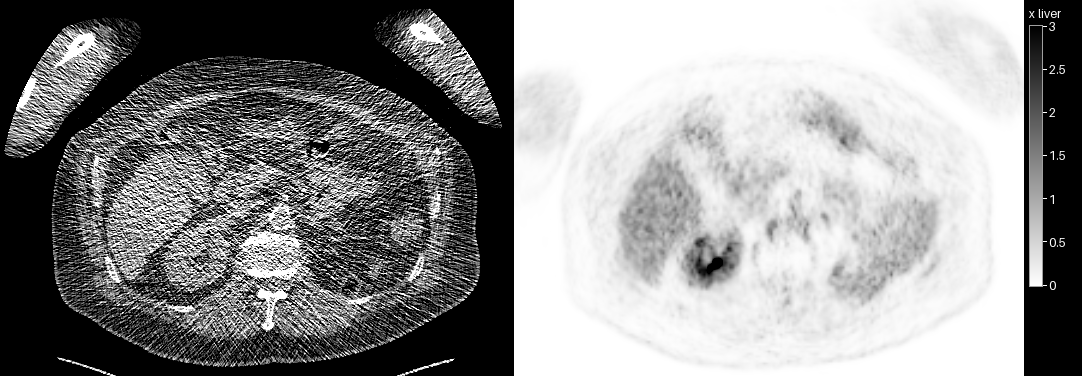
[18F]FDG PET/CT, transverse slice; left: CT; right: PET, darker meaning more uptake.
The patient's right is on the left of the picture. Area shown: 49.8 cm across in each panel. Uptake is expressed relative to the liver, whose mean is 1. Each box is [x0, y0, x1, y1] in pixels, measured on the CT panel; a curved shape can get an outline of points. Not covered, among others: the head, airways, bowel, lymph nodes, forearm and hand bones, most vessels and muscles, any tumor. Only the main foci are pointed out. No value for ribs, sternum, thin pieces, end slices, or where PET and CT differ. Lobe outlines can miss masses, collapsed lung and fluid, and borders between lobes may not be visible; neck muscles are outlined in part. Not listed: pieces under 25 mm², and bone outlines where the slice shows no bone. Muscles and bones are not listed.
The slice passes through the abdomen.
Left adrenal gland: [302, 218, 317, 228]. Gallbladder, [179, 154, 208, 199], mean uptake 0.3 times the liver's. Right kidney [164, 231, 228, 291]: mean uptake 1.7 times the liver's. Liver [106, 151, 191, 280]: mean uptake on this slice 1.0 times the whole liver's mean. The pancreas is at [230, 160, 268, 196] and [324, 218, 344, 237], mean uptake 0.6 times the liver's. Aorta [267, 206, 291, 231]: mean uptake 0.8 times the liver's. Inferior vena cava, [226, 200, 252, 219], mean uptake 0.5 times the liver's. Portal and splenic vein at [259, 168, 277, 180].
On PET there is increased uptake at [181, 255, 213, 277], [182, 239, 189, 246] and [213, 246, 217, 251], in or next to the right kidney (brightest of these: peak over 3 x liver, where the scale ends).